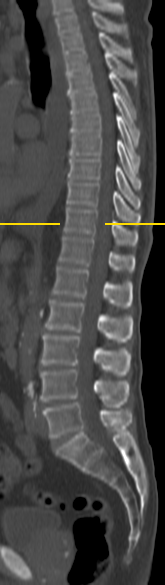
The yellow line on this side view shows where the following axial slice lies.
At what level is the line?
Level: T11.
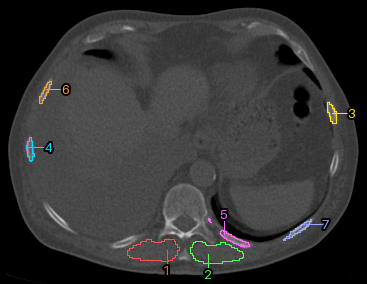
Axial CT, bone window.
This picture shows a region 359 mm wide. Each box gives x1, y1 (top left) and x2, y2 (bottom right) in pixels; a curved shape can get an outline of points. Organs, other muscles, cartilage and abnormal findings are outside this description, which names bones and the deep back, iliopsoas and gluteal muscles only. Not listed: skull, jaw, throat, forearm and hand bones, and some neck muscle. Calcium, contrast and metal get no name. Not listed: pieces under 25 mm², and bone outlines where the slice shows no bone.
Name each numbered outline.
1: right deep back muscles
2: left deep back muscles
3: left 8th rib
4: right 9th rib
5: left 11th rib
6: right 8th rib
7: left 10th rib
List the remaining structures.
Part of T10: x1=178 y1=248 x2=189 y2=260
T11 vertebra: x1=158 y1=184 x2=215 y2=243
Left 7th rib: x1=290 y1=40 x2=314 y2=70
Left 9th rib: x1=329 y1=153 x2=337 y2=176
Right 10th rib: x1=44 y1=204 x2=75 y2=233
Right 11th rib: x1=112 y1=234 x2=143 y2=247